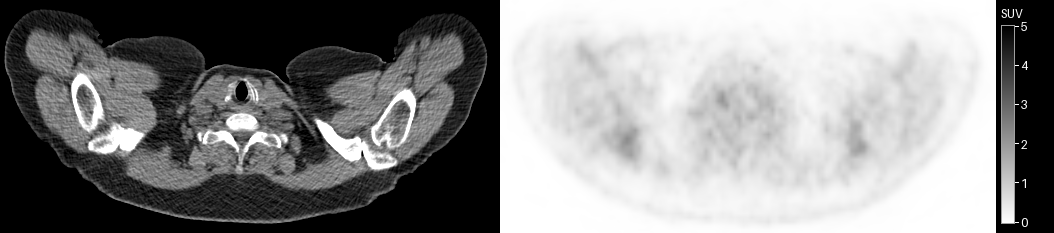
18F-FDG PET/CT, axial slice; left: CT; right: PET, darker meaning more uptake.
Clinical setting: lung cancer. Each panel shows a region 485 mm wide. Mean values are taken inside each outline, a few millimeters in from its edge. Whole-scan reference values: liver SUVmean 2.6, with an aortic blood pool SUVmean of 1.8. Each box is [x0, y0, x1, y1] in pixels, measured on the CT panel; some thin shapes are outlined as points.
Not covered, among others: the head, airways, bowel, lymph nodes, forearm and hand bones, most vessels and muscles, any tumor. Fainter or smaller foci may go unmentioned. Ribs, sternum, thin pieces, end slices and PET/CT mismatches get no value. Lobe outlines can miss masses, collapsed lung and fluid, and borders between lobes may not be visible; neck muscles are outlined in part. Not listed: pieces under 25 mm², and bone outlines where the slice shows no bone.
Lower neck.
| Structure | Location | Uptake |
|---|---|---|
| left deep back muscles (part) | [248, 146, 274, 171] | SUVmean 0.7 |
| right deep back muscles (part) | [208, 144, 234, 169] | SUVmean 0.8 |
| left clavicle | [318, 121, 362, 160] | SUVmean 1.1 |
| right clavicle | [120, 129, 142, 150] | SUVmean 2.0 |
| left humerus | [371, 88, 415, 149] | SUVmean 0.8 |
| right humerus | [71, 72, 102, 130] | SUVmean 0.8 |
| left scapula | [362, 138, 395, 168] | SUVmean 0.7 |
| right scapula | [89, 123, 121, 152] | SUVmean 1.2 |
| vertebrae (parts of two levels) | [226, 113, 256, 128] and [203, 130, 233, 143] and [251, 132, 280, 146] and [226, 138, 237, 151] and [238, 146, 248, 163] | - |